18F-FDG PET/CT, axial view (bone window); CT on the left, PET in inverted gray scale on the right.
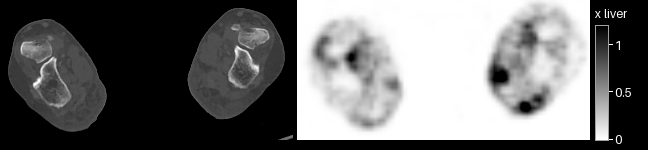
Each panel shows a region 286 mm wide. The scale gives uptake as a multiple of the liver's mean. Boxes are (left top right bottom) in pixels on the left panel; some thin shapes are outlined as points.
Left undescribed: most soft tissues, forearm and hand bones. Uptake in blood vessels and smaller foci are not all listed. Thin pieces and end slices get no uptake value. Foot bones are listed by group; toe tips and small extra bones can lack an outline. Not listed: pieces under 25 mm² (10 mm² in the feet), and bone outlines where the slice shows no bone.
Ankle or foot level.
[{"structure": "left tarsal bones", "location": "(228 24 268 87)", "uptake": "mean uptake 0.2 times the liver's"}, {"structure": "right tarsal bones", "location": "(21 36 70 109)", "uptake": "mean uptake 0.2 times the liver's away from the focus"}]
Focal uptake in the left ankle or foot, at (193 62 211 86): peak above 1.2 times the liver's mean, the top of the scale. There is a focus of increased uptake in the left ankle or foot (peak above 1.2 times the liver's mean, the top of the scale), at (219 95 246 113). A focus of increased uptake lies at the edge of the right tarsal bones, at (49 48 60 68); peak above 1.2 times the liver's mean, the top of the scale. There is a focus of increased uptake in the left ankle or foot, next to the left tarsal bones (peak uptake 1.0 times the liver's mean), at (228 24 233 29). Focal uptake in the left ankle or foot, next to the left tarsal bones, at (225 32 238 45): peak uptake 0.9 times the liver's mean. A blood vessel, other physiologic uptake, inflammation or a lesion can look like this.